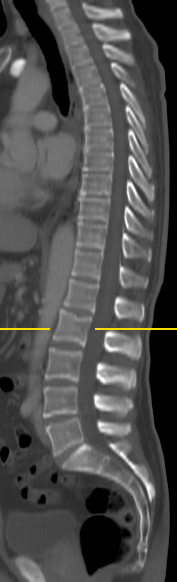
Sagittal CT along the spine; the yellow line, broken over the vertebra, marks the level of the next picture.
Level: L2.
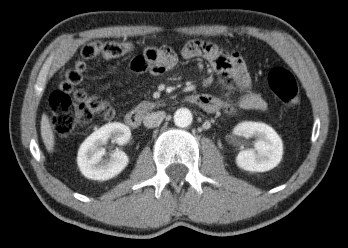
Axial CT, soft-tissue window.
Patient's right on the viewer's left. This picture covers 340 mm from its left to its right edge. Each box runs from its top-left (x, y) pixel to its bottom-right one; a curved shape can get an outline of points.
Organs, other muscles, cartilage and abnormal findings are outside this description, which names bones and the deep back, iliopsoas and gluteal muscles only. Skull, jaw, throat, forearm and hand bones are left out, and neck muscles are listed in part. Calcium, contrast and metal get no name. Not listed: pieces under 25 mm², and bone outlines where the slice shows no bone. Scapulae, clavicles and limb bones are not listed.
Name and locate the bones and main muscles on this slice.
L2: outline (172, 129) (189, 132) (194, 137) (198, 149) (198, 173) (217, 183) (204, 180) (199, 191) (185, 179) (189, 167) (183, 162) (172, 162) (163, 169) (168, 182) (161, 187) (158, 196) (151, 183) (133, 188) (158, 173) (156, 140). The left rib 11 is at (312, 118) to (318, 140). Left rib 12 at (270, 184) to (285, 191). Right rib 11 at (30, 140) to (38, 157). The right rib 12 is at (75, 194) to (87, 200). The left paraspinal muscles are at (184, 186) to (260, 220). Right paraspinal muscles: (95, 189) to (174, 225). Left psoas muscle: (201, 138) to (224, 174). The right psoas muscle is at (133, 147) to (152, 177).